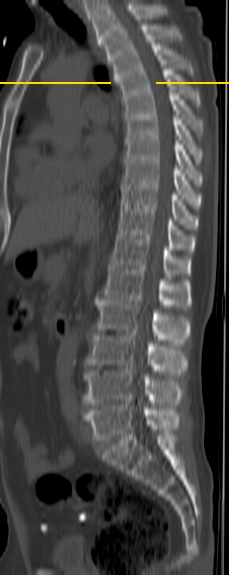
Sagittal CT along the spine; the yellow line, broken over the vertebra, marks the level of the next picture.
The line crosses the T5 vertebral body.
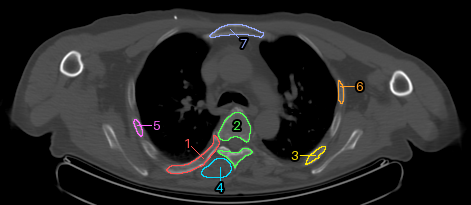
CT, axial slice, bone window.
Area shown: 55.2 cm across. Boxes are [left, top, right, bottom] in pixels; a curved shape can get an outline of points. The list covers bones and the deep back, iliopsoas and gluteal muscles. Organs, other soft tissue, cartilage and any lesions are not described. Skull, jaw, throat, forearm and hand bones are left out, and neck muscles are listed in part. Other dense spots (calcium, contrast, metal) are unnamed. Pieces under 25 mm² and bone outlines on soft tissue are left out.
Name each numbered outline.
1: right 6th rib
2: T5 vertebra
3: left 5th rib
4: right deep back muscles
5: right 4th rib
6: left 3rd rib
7: sternum
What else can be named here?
Part of T6: [219, 146, 228, 150]
Left 2nd rib: [299, 35, 321, 55]
Left 4th rib: [331, 113, 340, 135]
Left 6th rib: [261, 153, 280, 164]
Right 2nd rib: [157, 29, 175, 43]
Right 3rd rib: [128, 81, 134, 107]
Right 5th rib: [143, 143, 156, 158]
Left humerus: [389, 69, 412, 96]
Right humerus: [60, 50, 83, 76]
Left scapula: outline 357,128 360,129 361,133 355,145 337,154 323,169 313,173 313,169 322,165 342,148
Right scapula: outline 104,124 112,127 126,156 135,165 144,168 147,171 145,175 127,163 119,149 110,146 103,130
Left deep back muscles: [239, 157, 268, 176]